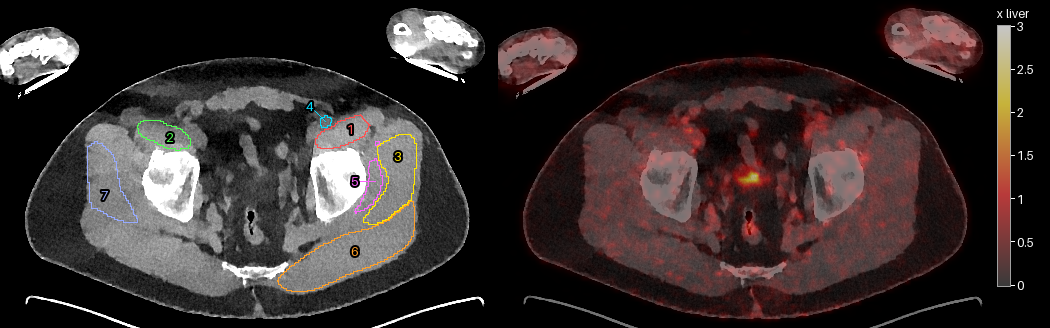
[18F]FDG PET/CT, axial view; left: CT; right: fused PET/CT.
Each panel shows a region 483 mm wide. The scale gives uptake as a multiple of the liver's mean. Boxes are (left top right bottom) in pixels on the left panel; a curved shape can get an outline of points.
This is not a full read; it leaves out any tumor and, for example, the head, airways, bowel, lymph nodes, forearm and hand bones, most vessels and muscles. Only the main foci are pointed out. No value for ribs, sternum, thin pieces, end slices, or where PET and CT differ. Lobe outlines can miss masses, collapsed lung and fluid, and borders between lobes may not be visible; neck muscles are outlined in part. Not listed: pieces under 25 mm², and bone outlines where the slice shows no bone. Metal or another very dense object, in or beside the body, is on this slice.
Pelvic level.
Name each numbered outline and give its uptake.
1: left iliopsoas, mean uptake 0.2 times the liver's
2: right iliopsoas, mean uptake 0.3 times the liver's
3: left gluteus medius, mean uptake 0.3 times the liver's
4: left external iliac or femoral artery
5: left gluteus minimus, mean uptake 0.3 times the liver's
6: left gluteus maximus, mean uptake 0.2 times the liver's
7: right gluteus medius, mean uptake 0.3 times the liver's
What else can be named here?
Right external iliac or femoral artery: (181 121 193 131)
Left external iliac or femoral vein: (306 123 320 140)
Right external iliac or femoral vein: (189 126 207 147)
Right gluteus maximus: (87 209 230 294); mean uptake 0.2 times the liver's
Right gluteus minimus: (123 160 154 211); mean uptake 0.3 times the liver's
Left ilium and acetabulum: (310 148 366 221); mean uptake 0.2 times the liver's
Right ilium and acetabulum: (143 150 200 222); mean uptake 0.2 times the liver's
Sacrum: (222 262 286 279)
Right femur: (156 171 168 182)
There is increased uptake at (247 174 258 180) (peak uptake 2.6 times the liver's mean).